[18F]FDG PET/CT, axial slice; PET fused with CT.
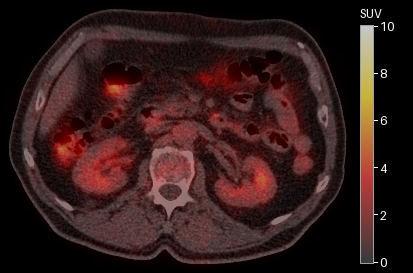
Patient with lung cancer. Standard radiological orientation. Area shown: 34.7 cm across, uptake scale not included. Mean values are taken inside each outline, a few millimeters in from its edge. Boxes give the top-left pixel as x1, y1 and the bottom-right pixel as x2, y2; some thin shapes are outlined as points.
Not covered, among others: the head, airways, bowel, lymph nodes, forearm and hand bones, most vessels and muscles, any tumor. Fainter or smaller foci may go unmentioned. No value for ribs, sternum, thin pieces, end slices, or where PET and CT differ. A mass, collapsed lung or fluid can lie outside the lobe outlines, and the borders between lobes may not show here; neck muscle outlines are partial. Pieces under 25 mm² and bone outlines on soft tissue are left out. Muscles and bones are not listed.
Abdominal level.
Outlined structures:
Gallbladder: x1=85 y1=43 x2=99 y2=58
Left kidney: x1=214 y1=156 x2=276 y2=205; SUVmean 2.7
Right kidney: x1=73 y1=137 x2=126 y2=193; SUVmean 2.6
Liver: x1=40 y1=60 x2=78 y2=133
Pancreas: x1=160 y1=94 x2=198 y2=115; SUVmean 1.3
Aorta: x1=173 y1=122 x2=196 y2=144; SUVmean 1.9
Inferior vena cava: x1=145 y1=122 x2=159 y2=132
On PET there is increased uptake at x1=258 y1=174 x2=265 y2=186, in or next to the left kidney (peak SUV 4.8 in this picture).
Further areas of uptake in the abdomen or pelvis: x1=58 y1=143 x2=69 y2=154 and x1=108 y1=85 x2=119 y2=93; highest among them: peak SUV 5.0 in this picture.